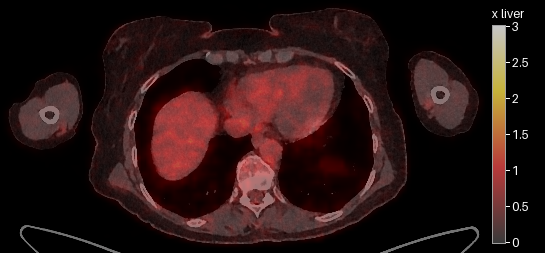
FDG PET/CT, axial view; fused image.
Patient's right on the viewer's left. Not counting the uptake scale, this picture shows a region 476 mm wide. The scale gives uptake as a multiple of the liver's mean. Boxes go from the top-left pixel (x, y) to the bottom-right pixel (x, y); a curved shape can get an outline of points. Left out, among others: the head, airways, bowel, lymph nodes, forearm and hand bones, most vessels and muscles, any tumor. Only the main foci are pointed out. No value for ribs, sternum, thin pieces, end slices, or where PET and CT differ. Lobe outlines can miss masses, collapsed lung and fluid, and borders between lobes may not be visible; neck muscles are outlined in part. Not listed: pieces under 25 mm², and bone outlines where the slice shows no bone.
Level of the lung bases and upper abdomen.
The liver is at (152, 92) to (215, 180), mean uptake on this slice 0.9 times the whole liver's mean. Left lower lobe (278, 106) to (374, 212): mean uptake 0.2 times the liver's. The right lower lobe is at outline (155, 102) (162, 103) (149, 124) (146, 152) (152, 174) (167, 184) (177, 184) (194, 175) (206, 161) (213, 139) (251, 136) (252, 148) (235, 164) (231, 192) (212, 211) (183, 217) (161, 206) (147, 192) (138, 168) (134, 126) (140, 109), mean uptake 0.2 times the liver's. The right middle lobe is at (141, 59) to (217, 108), mean uptake 0.1 times the liver's. Left upper lobe at (336, 78) to (364, 111). Myocardium (275, 68) to (334, 138): mean uptake 0.5 times the liver's. The right atrium is at (229, 100) to (259, 124). Left ventricle (297, 73) to (328, 119): mean uptake 0.4 times the liver's. The right ventricle is at (242, 65) to (311, 119), mean uptake 0.8 times the liver's. Aorta (259, 139) to (281, 161): mean uptake 0.8 times the liver's. Inferior vena cava (224, 118) to (251, 137): mean uptake 0.8 times the liver's. Left deep back muscles, (262, 207) to (310, 229), mean uptake 0.3 times the liver's. Right deep back muscles, (209, 207) to (253, 230), mean uptake 0.3 times the liver's. Left humerus, (431, 86) to (449, 103), mean uptake 0.2 times the liver's. Right humerus (38, 106) to (59, 123): mean uptake 0.2 times the liver's. Vertebrae (parts of two levels), (238, 156) to (272, 201) and (241, 201) to (272, 217), mean uptake 0.7 times the liver's. The right ribs are at (141, 74) to (157, 92) and (129, 110) to (136, 129) and (132, 147) to (136, 166) and (140, 182) to (156, 207) and (186, 219) to (204, 226). The left ribs are at (335, 62) to (354, 76) and (363, 96) to (373, 112) and (372, 134) to (376, 152) and (362, 170) to (374, 193) and (272, 187) to (281, 199) and (315, 210) to (342, 221).